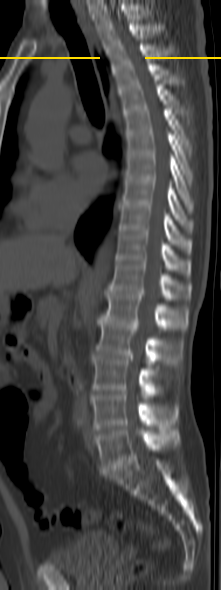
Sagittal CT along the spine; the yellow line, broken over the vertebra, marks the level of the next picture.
The slice is at T3.
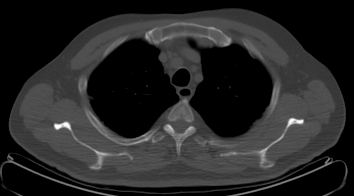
Axial CT, bone window.
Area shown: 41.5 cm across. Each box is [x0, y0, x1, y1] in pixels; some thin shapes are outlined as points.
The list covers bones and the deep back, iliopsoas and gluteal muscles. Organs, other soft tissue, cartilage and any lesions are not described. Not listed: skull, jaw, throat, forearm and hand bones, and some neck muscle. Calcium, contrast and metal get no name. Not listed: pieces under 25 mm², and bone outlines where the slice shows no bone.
[{"structure": "T3 vertebra", "location": "[168, 100, 193, 121] and outline 164,128 180,134 191,128 194,128 195,131 183,139 178,154 174,138"}, {"structure": "part of T4", "location": "[152, 132, 163, 142] and [195, 137, 205, 144] and [164, 124, 172, 129]"}, {"structure": "left 1st rib", "location": "[221, 34, 231, 46]"}, {"structure": "left 2nd rib", "location": "[244, 41, 264, 61]"}, {"structure": "left 3rd rib", "location": "[269, 85, 278, 114]"}, {"structure": "left 4th rib", "location": "[207, 139, 236, 147]"}, {"structure": "right 2nd rib", "location": "[103, 37, 125, 56]"}, {"structure": "right 3rd rib", "location": "[79, 78, 86, 94]"}, {"structure": "right 4th rib", "location": "outline 86,110 112,135 119,138 136,138 157,129 147,140 128,145 120,144 101,133 90,121"}, {"structure": "sternum", "location": "[160, 22, 209, 39]"}, {"structure": "left scapula", "location": "outline 291,117 302,119 303,122 289,126 283,136 268,149 267,156 272,165 263,167 256,153 225,156 220,154 230,150 249,151 265,147 282,133"}, {"structure": "right scapula", "location": "outline 64,121 68,121 75,135 91,147 111,152 125,150 132,158 125,154 109,155 103,158 98,168 91,168 95,154 77,141 68,129 54,127 54,123"}, {"structure": "left deep back muscles", "location": "[183, 139, 206, 159]"}, {"structure": "right deep back muscles", "location": "[149, 136, 173, 158]"}]